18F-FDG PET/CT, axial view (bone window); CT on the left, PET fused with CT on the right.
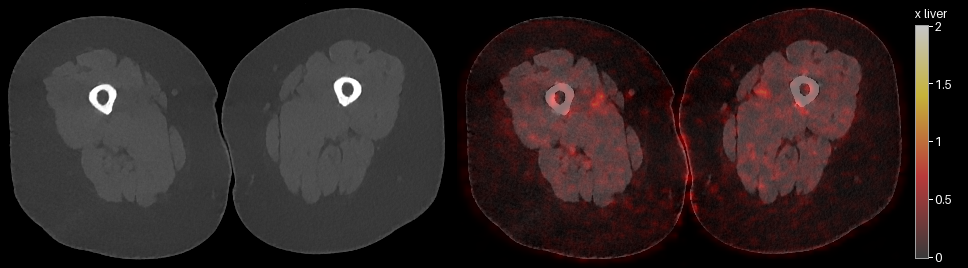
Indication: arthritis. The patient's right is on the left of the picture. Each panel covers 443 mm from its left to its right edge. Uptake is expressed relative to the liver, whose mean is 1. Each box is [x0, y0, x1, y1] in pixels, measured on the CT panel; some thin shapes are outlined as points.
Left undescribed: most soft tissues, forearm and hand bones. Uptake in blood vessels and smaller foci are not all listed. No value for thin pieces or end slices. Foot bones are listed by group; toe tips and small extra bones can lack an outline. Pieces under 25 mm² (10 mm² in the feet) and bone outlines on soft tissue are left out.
Thigh level.
On this slice:
Left femur: [334, 75, 362, 107]; mean uptake 0.2 times the liver's
Right femur: [88, 82, 116, 114]; mean uptake 0.3 times the liver's